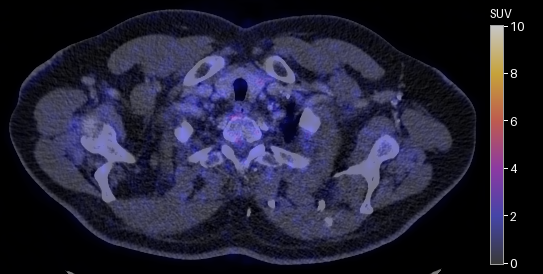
18F-FDG PET/CT, axial view; PET fused with CT.
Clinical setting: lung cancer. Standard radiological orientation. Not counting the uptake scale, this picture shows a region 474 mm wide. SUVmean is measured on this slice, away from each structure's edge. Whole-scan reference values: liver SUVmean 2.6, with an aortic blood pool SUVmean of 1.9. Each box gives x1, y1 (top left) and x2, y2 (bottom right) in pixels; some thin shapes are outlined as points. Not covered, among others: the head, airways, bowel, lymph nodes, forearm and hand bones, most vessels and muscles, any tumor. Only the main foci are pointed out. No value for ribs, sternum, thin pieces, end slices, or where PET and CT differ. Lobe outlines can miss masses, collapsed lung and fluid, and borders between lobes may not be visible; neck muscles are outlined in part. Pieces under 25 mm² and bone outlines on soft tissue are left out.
Level of the thoracic inlet.
Anatomy and uptake:
- Left upper lobe: x1=285 y1=121 x2=296 y2=135
- Left thyroid lobe: x1=238 y1=67 x2=264 y2=101; SUVmean 1.9, below the liver
- Right thyroid lobe: x1=215 y1=68 x2=237 y2=98; SUVmean 1.4, below the liver
- Left deep back muscles: x1=248 y1=167 x2=279 y2=197; SUVmean 0.9
- Right deep back muscles: x1=203 y1=162 x2=236 y2=195; SUVmean 0.7
- Left clavicle: x1=264 y1=56 x2=294 y2=83; SUVmean 0.7
- Right clavicle: x1=183 y1=56 x2=223 y2=88; SUVmean 0.9
- Right humerus: x1=81 y1=115 x2=102 y2=145
- Left scapula: outline 382,134 391,136 399,149 395,156 379,165 378,183 370,196 372,210 363,213 360,209 368,184 363,176 345,172 367,156; SUVmean 1.2
- Right scapula: outline 102,123 113,129 118,144 134,158 128,162 116,161 110,168 107,175 113,196 110,201 103,199 95,178 104,158 84,146 85,137; SUVmean 1.1
- Vertebrae (parts of two levels): x1=223 y1=118 x2=260 y2=141 and x1=221 y1=145 x2=231 y2=149 and x1=251 y1=145 x2=280 y2=166 and x1=223 y1=150 x2=257 y2=175 and x1=201 y1=152 x2=222 y2=166; SUVmean 1.7
- Right ribs: x1=175 y1=122 x2=192 y2=141 and x1=189 y1=147 x2=211 y2=161
- Left ribs: x1=300 y1=110 x2=319 y2=132 and x1=261 y1=122 x2=268 y2=130 and x1=270 y1=146 x2=308 y2=168